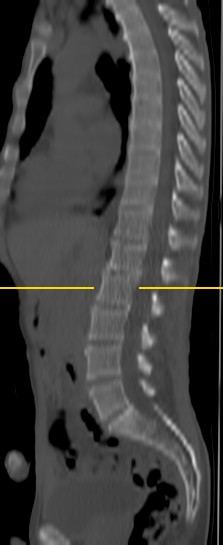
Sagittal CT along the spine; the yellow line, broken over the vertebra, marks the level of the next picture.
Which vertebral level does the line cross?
Level: L2.
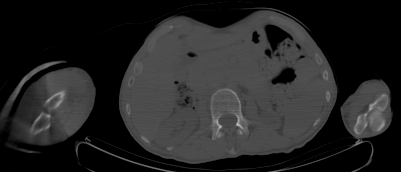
Axial CT, bone window.
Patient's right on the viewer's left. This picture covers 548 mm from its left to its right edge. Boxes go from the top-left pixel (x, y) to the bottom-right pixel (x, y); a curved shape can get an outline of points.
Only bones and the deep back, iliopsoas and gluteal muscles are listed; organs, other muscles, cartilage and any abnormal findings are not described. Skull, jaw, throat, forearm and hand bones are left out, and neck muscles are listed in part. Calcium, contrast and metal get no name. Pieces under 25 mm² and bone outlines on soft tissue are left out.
Part of L1: (218, 133) to (222, 136). L2 vertebra: (208, 88) to (252, 139). The left 8th rib is at (315, 54) to (321, 63). Left 9th rib at (323, 71) to (327, 79). Left 10th rib at (326, 92) to (329, 100). The left 11th rib is at (314, 119) to (319, 125). Right 8th rib at (134, 64) to (141, 72). Right 9th rib at (128, 77) to (133, 85). Right 10th rib at (126, 104) to (129, 114). The right 11th rib is at (141, 136) to (148, 142). The left humerus is at outline (382, 94) (387, 96) (385, 108) (380, 113) (376, 113) (363, 130) (357, 133) (354, 127) (358, 116) (364, 113) (369, 105). Left deep back muscles at (237, 126) to (285, 151). Right deep back muscles: (179, 136) to (228, 157). Left psoas: (244, 96) to (256, 117). Right psoas: (198, 102) to (208, 125).